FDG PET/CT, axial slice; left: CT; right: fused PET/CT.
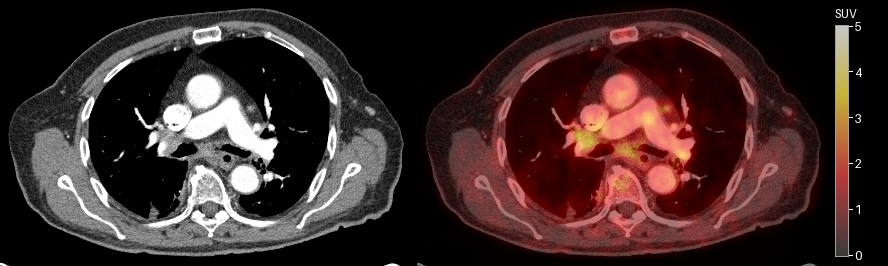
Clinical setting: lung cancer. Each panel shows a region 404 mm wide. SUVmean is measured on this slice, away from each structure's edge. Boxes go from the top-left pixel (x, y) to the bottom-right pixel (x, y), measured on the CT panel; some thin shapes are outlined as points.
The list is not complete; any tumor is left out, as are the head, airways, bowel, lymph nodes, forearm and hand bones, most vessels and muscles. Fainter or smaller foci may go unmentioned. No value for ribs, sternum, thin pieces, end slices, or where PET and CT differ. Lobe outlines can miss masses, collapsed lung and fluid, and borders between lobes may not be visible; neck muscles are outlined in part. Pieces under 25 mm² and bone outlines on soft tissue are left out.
Chest.
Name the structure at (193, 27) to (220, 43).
Sternum.
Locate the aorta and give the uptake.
At (187, 74) to (220, 106) and (231, 164) to (257, 193); SUVmean 2.0.
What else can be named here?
Right scapula: outline (64, 175) (70, 179) (85, 208) (111, 223) (123, 238) (120, 238) (107, 223) (88, 215) (71, 190) (59, 186) (58, 180)
Pulmonary artery: outline (226, 97) (239, 101) (246, 122) (263, 140) (276, 143) (271, 159) (241, 148) (225, 125) (205, 136) (183, 136) (184, 127) (195, 115) (217, 106); SUVmean 2.1
Left deep back muscles: (217, 221) to (248, 239); SUVmean 1.0
Right lower lobe: (135, 160) to (186, 216); SUVmean 0.8
Left ribs: (274, 37) to (302, 54) and (323, 78) to (336, 102) and (328, 126) to (336, 157) and (309, 169) to (325, 200) and outline (228, 202) (231, 208) (242, 217) (250, 220) (274, 222) (265, 227) (245, 223) (234, 218) (227, 211) (225, 206)
Vertebrae (parts of two levels): (191, 166) to (226, 203) and (194, 211) to (203, 216) and (215, 211) to (225, 217) and (192, 214) to (226, 233); SUVmean 2.0
Left scapula: outline (351, 163) (358, 164) (359, 170) (344, 180) (340, 191) (326, 206) (312, 212) (306, 217) (302, 226) (298, 227) (306, 213) (319, 208) (334, 195) (340, 186) (346, 168)
Left upper lobe: (200, 37) to (327, 159); SUVmean 0.5
Left lower lobe: (240, 151) to (319, 217); SUVmean 0.7
Right deep back muscles: (172, 223) to (205, 239); SUVmean 1.0
Right ribs: (104, 58) to (131, 80) and (81, 97) to (93, 119) and (80, 138) to (88, 165) and (90, 178) to (106, 205) and (147, 200) to (193, 227)
Right upper lobe: (89, 49) to (190, 211); SUVmean 0.6